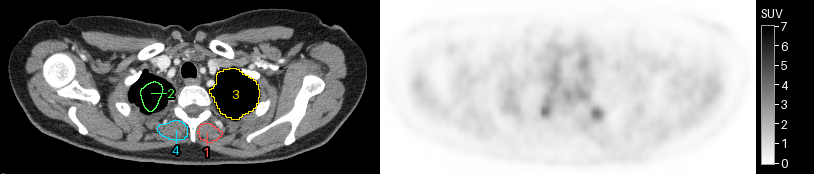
PET/CT with FDG, axial slice; left: CT; right: PET, darker meaning more uptake.
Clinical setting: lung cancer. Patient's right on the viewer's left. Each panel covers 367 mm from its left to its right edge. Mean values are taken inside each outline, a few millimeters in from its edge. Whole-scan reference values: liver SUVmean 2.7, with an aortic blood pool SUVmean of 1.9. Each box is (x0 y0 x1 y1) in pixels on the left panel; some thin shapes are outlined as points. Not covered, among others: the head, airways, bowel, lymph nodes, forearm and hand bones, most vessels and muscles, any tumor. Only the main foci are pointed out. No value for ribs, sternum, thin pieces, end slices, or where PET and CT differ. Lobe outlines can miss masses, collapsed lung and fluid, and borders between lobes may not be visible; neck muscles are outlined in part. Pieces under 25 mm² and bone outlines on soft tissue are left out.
The slice passes through the thoracic inlet.
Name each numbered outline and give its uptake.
1: left paraspinal muscles, mean SUV 1.1
2: upper lobe of the right lung
3: upper lobe of the left lung, mean SUV 0.7, well below the liver
4: right paraspinal muscles, mean SUV 0.8
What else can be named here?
Left clavicle: (211 41 235 58)
Right clavicle: (137 44 162 60)
Right humerus: (42 52 76 90); mean SUV 0.3
Left scapula: outline 308,75 321,79 324,86 307,101 305,114 294,131 294,139 286,143 290,124 287,121 273,124 291,109 303,78; mean SUV 1.0
Right scapula: (56 79 99 103) and (68 107 86 133); mean SUV 0.8
Vertebrae (parts of two levels): (179 86 210 105) and (176 109 185 114) and (200 111 210 116) and (176 112 208 140) and (214 120 222 127); mean SUV 2.3
Right ribs: (125 71 141 83) and (116 103 127 114)
Left ribs: (242 69 259 77) and (257 100 268 114)